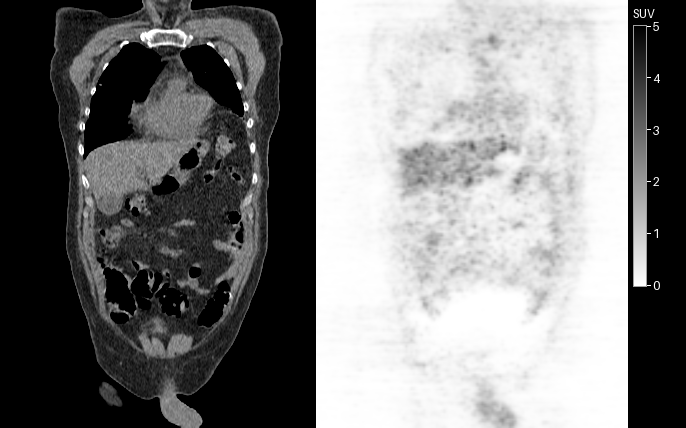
[18F]FDG PET/CT, coronal view; left: CT; right: PET, darker meaning more uptake.
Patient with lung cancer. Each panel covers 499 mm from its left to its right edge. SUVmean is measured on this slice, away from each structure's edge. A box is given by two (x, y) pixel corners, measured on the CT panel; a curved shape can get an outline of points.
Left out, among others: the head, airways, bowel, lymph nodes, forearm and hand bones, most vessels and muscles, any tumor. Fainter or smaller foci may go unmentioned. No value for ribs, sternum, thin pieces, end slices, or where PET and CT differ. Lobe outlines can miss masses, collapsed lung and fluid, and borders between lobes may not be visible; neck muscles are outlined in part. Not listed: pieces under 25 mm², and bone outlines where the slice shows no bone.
The plane lies in the front part of the trunk.
Gallbladder, (99, 197)-(121, 213), mean SUV 0.7, below the liver. The liver is at (85, 139)-(196, 209), mean SUV 1.7. Lower lobe of the right lung at (85, 135)-(123, 147). Middle lobe of the right lung (85, 84)-(144, 138): mean SUV 0.4, well below the liver. The upper lobe of the left lung is at (181, 45)-(243, 114), mean SUV 0.3, well below the liver. Upper lobe of the right lung (98, 43)-(160, 97): mean SUV 0.3, well below the liver. The stomach with its contents is at (159, 141)-(209, 190), mean SUV 0.7, below the liver. The heart muscle is at (175, 92)-(212, 127), mean SUV 0.9, below the liver. Left ventricle, (183, 96)-(206, 119), mean SUV 1.2, below the liver. The right ventricle is at (141, 81)-(192, 138), mean SUV 1.0, below the liver. Sternum: (146, 28)-(185, 46). The right ribs are at (120, 41)-(128, 48) and (103, 64)-(107, 70) and (91, 88)-(95, 95) and (85, 109)-(89, 115) and (80, 124)-(83, 130) and (79, 145)-(82, 155) and (82, 175)-(88, 187). Left ribs at (207, 43)-(213, 48) and (224, 58)-(228, 65) and (236, 83)-(240, 89) and (244, 103)-(246, 110) and (247, 118)-(251, 127) and (250, 143)-(254, 153) and (252, 173)-(256, 181).